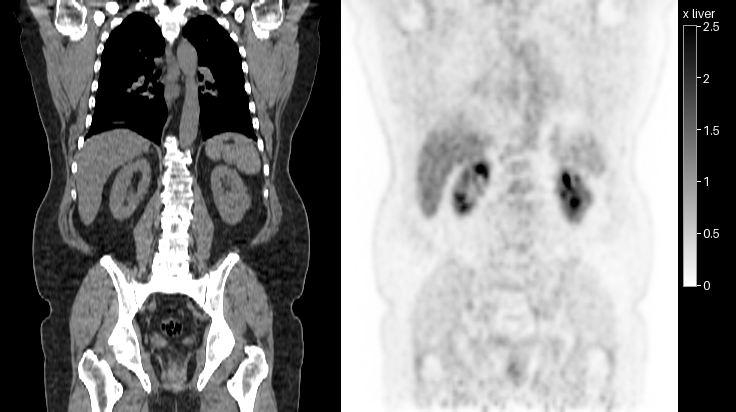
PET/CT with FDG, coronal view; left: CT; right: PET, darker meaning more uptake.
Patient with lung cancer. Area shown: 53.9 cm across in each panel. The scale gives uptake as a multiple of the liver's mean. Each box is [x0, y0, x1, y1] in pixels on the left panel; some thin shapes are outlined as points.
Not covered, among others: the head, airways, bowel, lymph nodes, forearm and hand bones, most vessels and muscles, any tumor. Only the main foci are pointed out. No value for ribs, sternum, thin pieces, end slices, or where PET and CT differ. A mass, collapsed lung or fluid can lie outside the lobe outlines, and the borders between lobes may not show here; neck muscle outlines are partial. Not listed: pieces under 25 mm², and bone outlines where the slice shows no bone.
The plane lies in the back part of the trunk.
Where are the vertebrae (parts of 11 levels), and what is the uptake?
At [147, 0, 196, 21] and [163, 22, 179, 36] and [168, 34, 175, 43] and [167, 137, 173, 139] and [165, 144, 181, 158] and [165, 159, 188, 174] and [161, 178, 191, 196] and [163, 200, 192, 217] and [162, 218, 188, 236] and [157, 240, 188, 258] and [152, 259, 188, 274]; mean uptake 0.6 times the liver's.
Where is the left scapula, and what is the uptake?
At [251, 22, 268, 40] and [235, 9, 243, 21]; mean uptake 0.3 times the liver's.
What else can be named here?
Right lower lobe: [86, 72, 166, 143]; mean uptake 0.5 times the liver's
Aorta: [177, 44, 199, 149]; mean uptake 0.8 times the liver's
Pulmonary artery: [200, 69, 211, 80]
Left gluteus medius: [228, 262, 269, 342]; mean uptake 0.3 times the liver's
Sacrum: [133, 275, 207, 305]; mean uptake 0.5 times the liver's
Right ilium, acetabulum and ischium: outline 106,256 119,268 120,274 126,283 132,284 134,302 137,308 132,315 131,324 138,343 140,364 150,384 149,392 141,383 136,371 132,367 127,367 117,358 119,350 114,349 114,346 109,342 109,337 115,330 119,320 120,306 118,293 111,275 107,268 101,264 101,259 105,259; mean uptake 0.5 times the liver's
Left gluteus minimus: [232, 321, 245, 339]
Left clavicle: [222, 3, 233, 11]
Right kidney: [109, 159, 150, 221]; mean uptake 1.5 times the liver's
Left iliacus: [214, 265, 217, 267]
Left upper lobe: [183, 16, 243, 77]; mean uptake 0.3 times the liver's
Right iliacus: [119, 265, 126, 274]
Right upper lobe: [100, 12, 163, 77]; mean uptake 0.3 times the liver's
Left ilium, acetabulum and ischium: outline 229,253 237,253 238,258 230,268 222,287 221,311 223,320 232,334 233,345 228,355 222,358 214,370 211,371 202,389 198,389 198,375 202,374 205,367 207,340 212,324 210,312 204,308 207,284 209,283 210,275 218,271 218,268 228,258; mean uptake 0.4 times the liver's
Right humerus: [56, 0, 85, 36]; mean uptake 0.3 times the liver's
Left kidney: [211, 165, 250, 224]; mean uptake 1.5 times the liver's
Right clavicle: [107, 3, 117, 15]
Left ribs: [197, 0, 205, 8] and [182, 19, 185, 21] and [218, 19, 227, 27] and [231, 34, 236, 40] and [239, 47, 244, 55] and [242, 62, 247, 71] and [245, 84, 250, 93] and [250, 103, 254, 111] and [252, 119, 257, 130] and [258, 140, 262, 149] and [264, 165, 268, 174] and [264, 190, 268, 196]
Right femur: [79, 353, 121, 411] and [111, 343, 120, 355]; mean uptake 0.3 times the liver's
Left humerus: [251, 0, 282, 30]; mean uptake 0.2 times the liver's
Right gluteus medius: [73, 265, 109, 358]; mean uptake 0.4 times the liver's
Right psoas: [135, 190, 159, 267]; mean uptake 0.3 times the liver's
Spleen: [205, 134, 260, 174]; mean uptake 0.7 times the liver's
Liver: [76, 128, 149, 224]; mean uptake on this slice 1.1 times the whole liver's mean
Left femur: [228, 346, 268, 411]; mean uptake 0.2 times the liver's
Right gluteus minimus: outline 112,297 114,297 117,306 114,327 103,345 100,346 100,349 92,349 103,325 108,324 108,312; mean uptake 0.5 times the liver's
Right ribs: [137, 0, 147, 8] and [157, 16, 160, 21] and [111, 19, 120, 27] and [102, 34, 107, 40] and [98, 44, 102, 52] and [95, 62, 99, 71] and [92, 81, 97, 90] and [89, 97, 94, 108] and [86, 115, 91, 127] and [78, 137, 82, 149] and [72, 162, 75, 171] and [72, 190, 75, 199]
Left lower lobe: [198, 72, 256, 139]; mean uptake 0.4 times the liver's
Left psoas: [192, 187, 212, 261]; mean uptake 0.3 times the liver's
Right scapula: [72, 25, 86, 40] and [94, 12, 103, 24]
On PET there is increased uptake at [221, 190, 224, 196], [222, 175, 233, 193] and [228, 197, 238, 208], in or next to the left kidney (highest among them: peak over 2.5 x liver, where the scale ends). Increased uptake in or close to the right kidney lies at [115, 197, 126, 211] and [134, 162, 145, 177]; brightest of these: peak over 2.5 x liver, where the scale ends.